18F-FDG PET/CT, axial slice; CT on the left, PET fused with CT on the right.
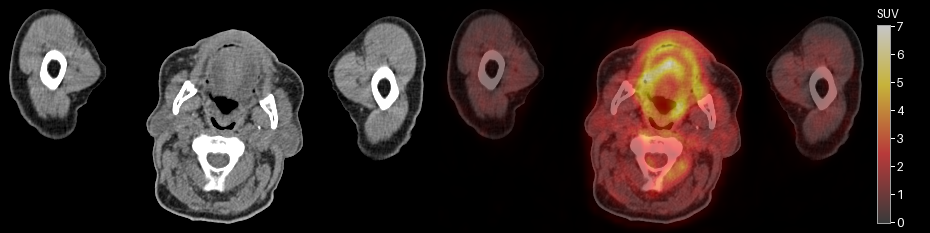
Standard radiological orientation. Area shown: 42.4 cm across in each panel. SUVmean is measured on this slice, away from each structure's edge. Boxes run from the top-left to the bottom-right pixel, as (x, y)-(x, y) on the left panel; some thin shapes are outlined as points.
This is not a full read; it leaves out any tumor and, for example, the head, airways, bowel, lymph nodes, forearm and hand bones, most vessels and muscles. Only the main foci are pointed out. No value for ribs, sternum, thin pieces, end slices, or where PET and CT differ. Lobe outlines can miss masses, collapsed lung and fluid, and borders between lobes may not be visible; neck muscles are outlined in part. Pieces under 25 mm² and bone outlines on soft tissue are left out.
Level of the upper cervical spine.
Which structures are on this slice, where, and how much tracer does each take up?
Left humerus, (372, 65)-(397, 110), SUVmean 0.7. Right humerus, (40, 49)-(65, 89), SUVmean 0.5. Cervical vertebra, (193, 136)-(243, 190), SUVmean 2.4.
Increased uptake at the level of the upper neck, over 4 cm in front of the spine covers (196, 37)-(267, 122) (peak SUV 6.9 in this picture).